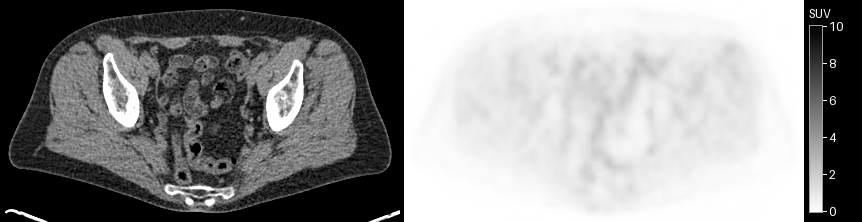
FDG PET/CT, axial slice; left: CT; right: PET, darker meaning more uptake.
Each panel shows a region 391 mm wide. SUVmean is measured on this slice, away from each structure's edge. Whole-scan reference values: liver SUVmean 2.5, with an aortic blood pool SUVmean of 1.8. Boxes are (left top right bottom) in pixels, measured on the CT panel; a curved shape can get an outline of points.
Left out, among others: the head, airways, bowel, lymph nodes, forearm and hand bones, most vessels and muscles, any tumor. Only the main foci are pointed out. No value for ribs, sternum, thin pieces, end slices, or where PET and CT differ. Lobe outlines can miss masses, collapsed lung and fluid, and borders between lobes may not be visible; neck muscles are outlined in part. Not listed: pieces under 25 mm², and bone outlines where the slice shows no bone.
Pelvic level.
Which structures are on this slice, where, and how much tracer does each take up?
On this slice:
- Left external iliac artery: (255 53 267 64)
- Right external iliac artery: (140 52 150 63)
- Left external iliac vein: (246 61 257 86)
- Right external iliac vein: (148 59 159 77)
- Left gluteus maximus: outline 346,121 353,133 353,148 347,154 291,172 256,191 243,189 246,179 282,150 321,141; mean SUV 0.7
- Right gluteus maximus: outline 57,115 71,127 141,156 150,165 164,191 161,194 149,191 142,184 100,164 55,149 49,138 49,125; mean SUV 0.7
- Left gluteus medius: (286 55 350 143); mean SUV 1.1
- Right gluteus medius: (52 56 91 129); mean SUV 0.9
- Left gluteus minimus: (297 58 321 123); mean SUV 1.0
- Right gluteus minimus: (78 53 111 121); mean SUV 0.9
- Left iliopsoas muscle: (255 41 304 89); mean SUV 0.9
- Right iliopsoas muscle: (103 40 147 89); mean SUV 0.9
- Left iliac bone: (266 61 302 131); mean SUV 1.3
- Right iliac bone: (103 53 139 126); mean SUV 1.3
- Sacrum: (165 184 233 204); mean SUV 0.7